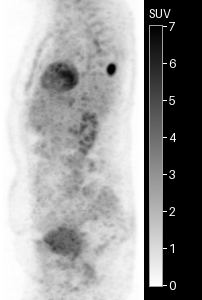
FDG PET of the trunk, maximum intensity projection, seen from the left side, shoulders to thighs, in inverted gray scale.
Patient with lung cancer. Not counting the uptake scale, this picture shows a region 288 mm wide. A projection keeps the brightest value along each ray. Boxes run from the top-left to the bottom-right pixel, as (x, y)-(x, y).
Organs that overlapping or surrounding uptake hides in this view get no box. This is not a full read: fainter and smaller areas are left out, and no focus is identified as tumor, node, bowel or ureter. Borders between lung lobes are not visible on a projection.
[{"structure": "heart", "location": "(32, 52)-(91, 98)", "uptake": "SUV up to 6.6 here"}, {"structure": "bladder", "location": "(36, 223)-(86, 266)", "uptake": "SUV up to 5.4 here"}, {"structure": "kidney region", "location": "(69, 103)-(101, 159)", "uptake": "SUV up to 5.1 here"}]
A focus of increased uptake lies at the level of the chest, at (105, 62)-(116, 77); peak above the display maximum of SUV 7. A focus of increased uptake lies at the level of the chest, at (95, 47)-(102, 54); SUV up to 3.7 here.